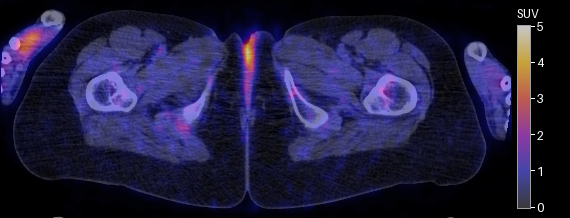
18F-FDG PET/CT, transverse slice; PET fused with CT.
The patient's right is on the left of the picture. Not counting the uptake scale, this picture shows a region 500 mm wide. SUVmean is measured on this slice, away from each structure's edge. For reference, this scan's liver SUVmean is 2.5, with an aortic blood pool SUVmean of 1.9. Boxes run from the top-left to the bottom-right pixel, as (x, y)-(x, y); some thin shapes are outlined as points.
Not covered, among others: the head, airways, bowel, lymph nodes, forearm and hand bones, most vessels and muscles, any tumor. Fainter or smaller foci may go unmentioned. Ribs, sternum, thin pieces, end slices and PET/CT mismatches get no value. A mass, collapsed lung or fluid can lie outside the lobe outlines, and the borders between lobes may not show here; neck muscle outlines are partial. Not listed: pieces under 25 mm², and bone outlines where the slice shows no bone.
The slice passes through the pelvis.
Left gluteus maximus, (292, 122)-(410, 160), SUVmean about 0.6. Right gluteus maximus (86, 116)-(205, 160): SUVmean about 0.7. Left iliopsoas: (366, 71)-(371, 77). Left inferior pubic (ischiopubic) ramus and ischium, outline (284, 68) (290, 71) (297, 92) (309, 104) (327, 113) (325, 123) (316, 127) (304, 126) (284, 81), SUVmean about 0.9. Right inferior pubic (ischiopubic) ramus and ischium: outline (208, 84) (210, 84) (207, 98) (199, 115) (190, 123) (186, 123) (181, 117) (183, 108) (194, 104). The left femur is at (364, 75)-(417, 115), SUVmean about 1.0. Right femur (85, 71)-(136, 111): SUVmean about 1.0.